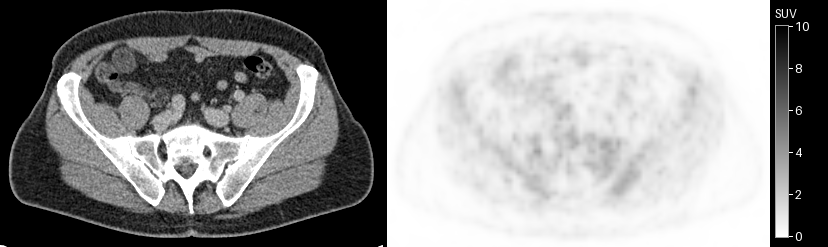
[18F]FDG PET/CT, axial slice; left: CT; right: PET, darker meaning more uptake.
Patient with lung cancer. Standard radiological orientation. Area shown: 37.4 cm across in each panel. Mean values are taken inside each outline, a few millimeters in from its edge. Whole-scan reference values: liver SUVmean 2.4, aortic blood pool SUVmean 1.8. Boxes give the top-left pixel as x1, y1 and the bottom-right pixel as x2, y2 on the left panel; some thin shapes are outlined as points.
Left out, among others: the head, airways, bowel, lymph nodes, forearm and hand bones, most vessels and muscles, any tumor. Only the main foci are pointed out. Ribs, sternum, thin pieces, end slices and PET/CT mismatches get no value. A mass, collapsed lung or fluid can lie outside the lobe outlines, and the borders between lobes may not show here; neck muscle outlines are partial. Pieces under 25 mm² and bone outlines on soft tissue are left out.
Pelvis.
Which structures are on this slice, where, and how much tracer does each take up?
Structures:
Left iliac artery: x1=233 y1=89 x2=243 y2=101
Right iliac artery: x1=172 y1=95 x2=183 y2=110
Left iliac vein: x1=204 y1=108 x2=229 y2=127; SUVmean 1.1, below the liver
Right iliac vein: x1=152 y1=111 x2=171 y2=128; SUVmean 1.2, below the liver
Left deep back muscles: x1=196 y1=188 x2=218 y2=213; SUVmean 0.7
Right deep back muscles: x1=162 y1=185 x2=183 y2=211; SUVmean 1.0
Left gluteus maximus: x1=239 y1=163 x2=322 y2=210; SUVmean 0.8
Right gluteus maximus: x1=59 y1=162 x2=140 y2=208; SUVmean 0.8
Left gluteus medius: outline 324,91 331,99 335,117 334,141 329,148 317,156 261,173 267,160 312,121 319,95; SUVmean 0.9
Right gluteus medius: outline 50,106 54,106 117,171 110,173 59,153 50,144 45,131 45,115; SUVmean 0.9
Left iliopsoas: x1=232 y1=75 x2=302 y2=134; SUVmean 0.9
Right iliopsoas: x1=79 y1=89 x2=148 y2=136; SUVmean 0.9
Left ilium: outline 299,65 312,66 317,71 314,98 306,118 269,152 234,202 224,204 216,188 229,166 246,151 247,137 268,137 285,128 293,118 303,94 296,71; SUVmean 2.0
Right ilium: outline 67,72 80,75 78,102 86,119 109,139 129,137 132,156 161,183 163,195 157,204 153,205 139,195 98,143 67,113 58,94 59,79; SUVmean 1.9
Sacrum: x1=130 y1=125 x2=246 y2=204; SUVmean 2.1